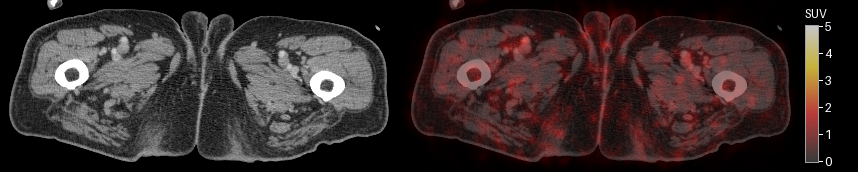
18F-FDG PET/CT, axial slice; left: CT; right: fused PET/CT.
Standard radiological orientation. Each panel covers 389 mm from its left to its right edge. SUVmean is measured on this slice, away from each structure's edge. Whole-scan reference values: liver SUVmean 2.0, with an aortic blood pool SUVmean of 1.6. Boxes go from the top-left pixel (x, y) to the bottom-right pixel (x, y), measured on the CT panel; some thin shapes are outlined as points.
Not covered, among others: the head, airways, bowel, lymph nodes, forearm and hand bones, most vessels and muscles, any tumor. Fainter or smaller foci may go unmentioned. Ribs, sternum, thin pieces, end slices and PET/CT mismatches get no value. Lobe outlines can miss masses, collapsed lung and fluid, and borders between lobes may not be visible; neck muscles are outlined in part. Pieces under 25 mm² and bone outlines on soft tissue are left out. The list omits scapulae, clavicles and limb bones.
Level of the upper thighs, below the pelvic bones.
Left gluteus maximus, (287, 113) to (329, 141), mean SUV 0.5. The right gluteus maximus is at (56, 104) to (123, 141), mean SUV 0.5.